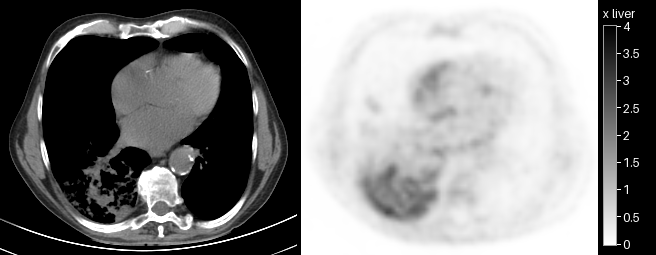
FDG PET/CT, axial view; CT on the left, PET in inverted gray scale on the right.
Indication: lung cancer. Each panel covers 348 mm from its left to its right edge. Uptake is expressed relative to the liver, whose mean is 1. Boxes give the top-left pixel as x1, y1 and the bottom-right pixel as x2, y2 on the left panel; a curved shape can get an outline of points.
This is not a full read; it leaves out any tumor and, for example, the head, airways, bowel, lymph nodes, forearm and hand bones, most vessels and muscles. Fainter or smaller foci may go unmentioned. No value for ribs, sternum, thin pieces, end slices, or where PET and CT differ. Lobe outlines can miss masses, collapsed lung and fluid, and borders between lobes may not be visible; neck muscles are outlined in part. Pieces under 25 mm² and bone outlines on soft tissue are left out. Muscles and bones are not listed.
Thoracic level.
Left lower lobe, x1=181 y1=136 x2=250 y2=218, mean uptake 0.2 times the liver's. Right lower lobe, outline 73,99 85,101 109,123 95,124 92,129 81,134 77,128 65,121 61,122 59,135 74,144 64,144 59,148 52,167 44,138 43,107 64,100 66,108 75,115 81,109, mean uptake 0.3 times the liver's. Right middle lobe x1=43 y1=36 x2=156 y2=122: mean uptake 0.2 times the liver's. The left upper lobe is at outline 189,34 203,34 208,39 209,35 215,35 230,46 243,63 252,98 250,148 235,141 207,139 198,135 221,102 225,90 225,72 221,64 209,56 204,44 195,50 182,50 167,43 175,37, mean uptake 0.2 times the liver's. Myocardium outline 203,64 212,64 220,70 222,91 211,113 199,120 195,116 214,94 214,76 206,72 188,89 178,86 177,81: mean uptake 0.7 times the liver's. The left atrium is at x1=123 y1=107 x2=193 y2=148, mean uptake 0.8 times the liver's. The right atrium is at x1=110 y1=61 x2=142 y2=114, mean uptake 1.3 times the liver's. Left ventricle x1=171 y1=73 x2=215 y2=116: mean uptake 0.7 times the liver's. Right ventricle x1=143 y1=52 x2=203 y2=80: mean uptake 0.6 times the liver's. Aorta, x1=169 y1=148 x2=193 y2=173, mean uptake 0.7 times the liver's.
An area of increased uptake lies in the chest, right of the midline, covering x1=59 y1=163 x2=137 y2=221; peak uptake 2.8 times the liver's mean. A focus of increased uptake lies in the right lung field, at x1=131 y1=149 x2=141 y2=156; peak uptake 1.7 times the liver's mean.